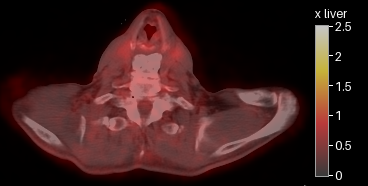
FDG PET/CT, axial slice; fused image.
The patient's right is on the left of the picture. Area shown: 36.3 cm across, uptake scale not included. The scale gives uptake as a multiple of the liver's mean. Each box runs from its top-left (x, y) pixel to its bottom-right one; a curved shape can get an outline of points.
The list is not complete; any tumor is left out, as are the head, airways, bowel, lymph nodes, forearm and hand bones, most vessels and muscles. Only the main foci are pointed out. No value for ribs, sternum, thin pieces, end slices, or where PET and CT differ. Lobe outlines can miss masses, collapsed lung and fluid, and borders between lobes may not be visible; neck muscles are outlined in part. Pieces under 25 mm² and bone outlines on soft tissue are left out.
The slice passes through the thoracic inlet.
| Structure | Location | Uptake |
|---|---|---|
| left deep back muscles | (148, 123) to (170, 150) | mean uptake 0.4 times the liver's |
| right deep back muscles | (115, 124) to (139, 151) | mean uptake 0.4 times the liver's |
| left clavicle | (240, 93) to (275, 105) | - |
| left scapula | outline (281, 112) (284, 114) (283, 122) (277, 129) (229, 151) (216, 152) (230, 142) (255, 133) and (196, 128) to (203, 143) | - |
| right scapula | outline (27, 120) (36, 123) (52, 133) (58, 141) (54, 142) (45, 139) (40, 133) (42, 132) (36, 130) | - |
| vertebrae (parts of four levels) | (131, 64) to (159, 77) and (113, 76) to (163, 95) and (166, 86) to (176, 91) and (111, 94) to (177, 125) and (109, 117) to (126, 130) and (164, 124) to (177, 133) | mean uptake 0.5 times the liver's |
| right ribs | (95, 93) to (114, 103) and (100, 117) to (112, 126) | - |
| left rib | (175, 97) to (191, 108) | - |